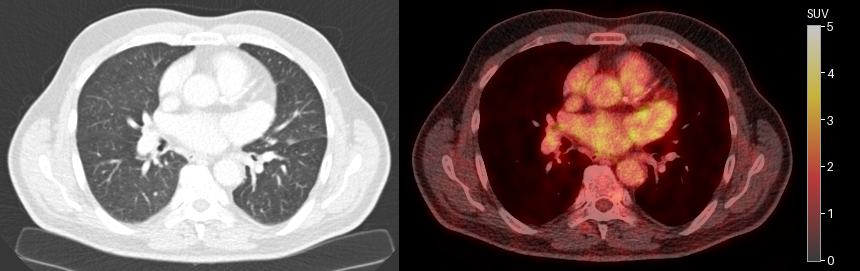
FDG PET/CT, transverse slice (lung window); CT on the left, PET fused with CT on the right.
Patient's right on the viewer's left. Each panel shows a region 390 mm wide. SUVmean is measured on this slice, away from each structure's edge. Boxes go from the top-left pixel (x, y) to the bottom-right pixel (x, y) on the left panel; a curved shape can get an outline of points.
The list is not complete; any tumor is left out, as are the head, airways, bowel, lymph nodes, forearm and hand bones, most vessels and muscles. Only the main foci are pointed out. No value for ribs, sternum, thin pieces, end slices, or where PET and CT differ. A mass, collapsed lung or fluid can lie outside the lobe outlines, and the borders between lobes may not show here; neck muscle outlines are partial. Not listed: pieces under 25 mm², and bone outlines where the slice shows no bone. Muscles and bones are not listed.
Thoracic level.
| Structure | Location | Uptake |
|---|---|---|
| lower lobe of the left lung | (232, 136) to (327, 224) | mean SUV 0.5 |
| lower lobe of the right lung | (77, 134) to (187, 224) | mean SUV 0.5 |
| middle lobe of the right lung | (77, 68) to (164, 141) | mean SUV 0.5 |
| upper lobe of the left lung | (239, 43) to (327, 153) | mean SUV 0.5 |
| upper lobe of the right lung | outline (157, 42) (193, 48) (165, 70) (143, 68) (127, 81) (97, 88) (77, 116) (83, 85) (95, 69) (125, 49) and (75, 129) to (85, 139) | mean SUV 0.4 |
| left atrium | (179, 116) to (228, 148) | mean SUV 2.7 |
| right atrium | (160, 65) to (185, 95) | mean SUV 2.2 |
| aorta | (183, 74) to (216, 105) and (214, 159) to (241, 185) | mean SUV 2.2 |
| right ventricular outflow tract where it becomes the main pulmonary artery | (211, 54) to (247, 93) | mean SUV 2.1 |